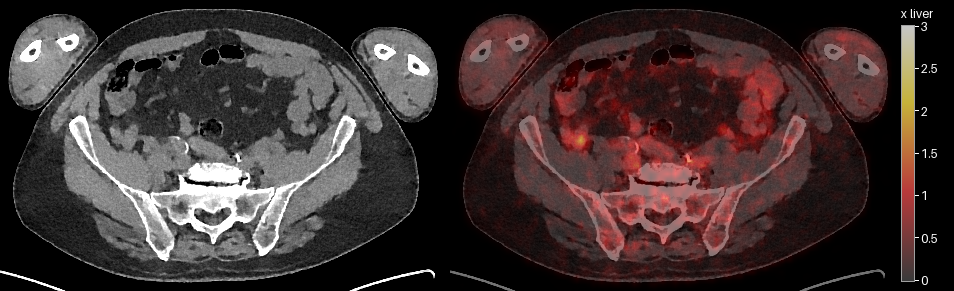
18F-FDG PET/CT, axial slice; CT on the left, PET fused with CT on the right.
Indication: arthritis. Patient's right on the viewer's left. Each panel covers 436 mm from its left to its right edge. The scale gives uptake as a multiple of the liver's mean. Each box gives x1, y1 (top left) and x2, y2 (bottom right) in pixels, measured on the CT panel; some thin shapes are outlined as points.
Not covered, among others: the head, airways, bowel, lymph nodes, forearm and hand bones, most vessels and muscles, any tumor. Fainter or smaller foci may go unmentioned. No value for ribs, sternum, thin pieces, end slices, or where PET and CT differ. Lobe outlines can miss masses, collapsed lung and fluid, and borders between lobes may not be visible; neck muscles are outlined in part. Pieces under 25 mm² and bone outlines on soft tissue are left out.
The slice passes through the pelvis.
Outlined structures:
- Left iliac artery: x1=235 y1=153 x2=256 y2=166 and x1=191 y1=138 x2=214 y2=149
- Right iliac artery: x1=168 y1=136 x2=188 y2=154; mean uptake 0.8 times the liver's
- Left iliac vein: x1=192 y1=144 x2=224 y2=158 and x1=228 y1=159 x2=250 y2=169
- Right iliac vein: x1=174 y1=155 x2=188 y2=171
- Left deep back muscles: x1=219 y1=229 x2=250 y2=257; mean uptake 0.3 times the liver's
- Right deep back muscles: x1=175 y1=232 x2=207 y2=259; mean uptake 0.4 times the liver's
- Left gluteus maximus: x1=283 y1=216 x2=321 y2=246; mean uptake 0.2 times the liver's
- Right gluteus maximus: x1=89 y1=215 x2=147 y2=259; mean uptake 0.1 times the liver's
- Left gluteus medius: outline 352,138 358,139 359,144 359,166 353,182 341,194 302,219 286,223 286,212 294,196 330,169 345,154; mean uptake 0.2 times the liver's
- Right gluteus medius: outline 66,143 70,143 87,165 133,207 141,220 141,228 132,228 71,189 65,177; mean uptake 0.2 times the liver's
- Left iliopsoas: x1=251 y1=124 x2=335 y2=182; mean uptake 0.3 times the liver's
- Right iliopsoas: x1=92 y1=129 x2=170 y2=188; mean uptake 0.2 times the liver's
- Left ilium: outline 343,115 355,119 353,132 344,149 291,193 279,221 278,239 265,254 260,255 252,235 275,189 295,183 325,162; mean uptake 0.6 times the liver's
- Right ilium: outline 77,115 84,115 94,152 102,165 132,189 148,193 173,236 173,248 168,252 167,260 160,259 146,240 145,224 131,199 89,160 78,145 69,129 71,119; mean uptake 0.5 times the liver's
- Sacrum: x1=151 y1=181 x2=273 y2=243; mean uptake 0.6 times the liver's
- Vertebra: x1=191 y1=163 x2=239 y2=182; mean uptake 0.7 times the liver's